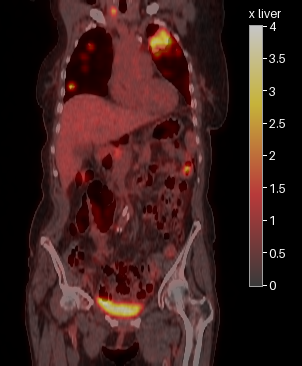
[18F]FDG PET/CT, coronal view; fused image.
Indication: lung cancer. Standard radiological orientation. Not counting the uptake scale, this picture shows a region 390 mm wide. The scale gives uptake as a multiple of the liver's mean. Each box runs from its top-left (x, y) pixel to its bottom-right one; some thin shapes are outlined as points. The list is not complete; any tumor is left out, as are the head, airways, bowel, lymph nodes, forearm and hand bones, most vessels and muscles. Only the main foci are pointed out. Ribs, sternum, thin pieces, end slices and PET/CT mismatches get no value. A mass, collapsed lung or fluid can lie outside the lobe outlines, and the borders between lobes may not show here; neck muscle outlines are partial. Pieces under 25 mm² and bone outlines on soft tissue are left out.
The plane lies in the front part of the trunk.
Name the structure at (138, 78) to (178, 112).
Myocardium.
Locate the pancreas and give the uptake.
At (110, 150) to (130, 184) and (141, 144) to (150, 159); mean uptake 0.8 times the liver's.
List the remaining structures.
Right iliopsoas: (62, 260) to (80, 287) and (53, 310) to (67, 321); mean uptake 0.4 times the liver's
Left iliopsoas: (153, 250) to (179, 274); mean uptake 0.3 times the liver's
Right femur: (60, 294) to (75, 309)
Gallbladder: (73, 141) to (92, 159); mean uptake 0.7 times the liver's
Left thyroid lobe: (124, 3) to (135, 21)
Left femur: (165, 285) to (212, 365); mean uptake 0.3 times the liver's
Aorta: (114, 38) to (140, 90) and (118, 206) to (129, 224); mean uptake 0.8 times the liver's
Left iliac artery: (155, 269) to (157, 274)
Left ribs: (155, 19) to (164, 27) and (174, 34) to (178, 40) and (184, 50) to (187, 55) and (188, 63) to (191, 71) and (189, 84) to (192, 93) and (191, 100) to (195, 108) and (193, 116) to (196, 124) and (196, 135) to (198, 143) and (199, 156) to (201, 162)
Right hip bone around the acetabulum: outline (41, 238) (48, 238) (52, 244) (61, 263) (66, 284) (70, 288) (80, 288) (84, 294) (88, 294) (90, 299) (93, 300) (89, 309) (78, 309) (73, 297) (69, 293) (63, 293) (51, 253) (45, 246) (42, 246) (40, 243); mean uptake 0.5 times the liver's
Right thyroid lobe: (110, 6) to (123, 21); overlapped by the focus
Right clavicle: (91, 9) to (104, 21)
Right iliac artery: (82, 272) to (87, 277)
Right ventricle: (122, 91) to (150, 112); mean uptake 0.8 times the liver's
Liver: (56, 94) to (153, 190); here 1.0 times the whole liver's mean
Left ilium and acetabulum: outline (193, 222) (199, 222) (200, 227) (195, 237) (192, 238) (185, 257) (183, 274) (187, 287) (174, 287) (170, 293) (166, 293) (162, 309) (160, 309) (158, 306) (160, 285) (163, 284) (164, 278) (174, 263) (177, 262) (180, 253) (188, 243); mean uptake 0.4 times the liver's
Right gluteus minimus: (43, 250) to (55, 296); mean uptake 0.4 times the liver's
Right ribs: (86, 25) to (94, 30) and (75, 41) to (77, 46) and (67, 56) to (69, 62) and (62, 72) to (65, 80) and (62, 88) to (63, 96) and (57, 103) to (61, 112) and (56, 125) to (59, 134) and (51, 147) to (53, 152) and (53, 169) to (55, 174)
Left upper lobe: (153, 38) to (190, 102) and (147, 25) to (157, 33); mean uptake 0.5 times the liver's away from the focus
Spleen: (185, 131) to (195, 152); mean uptake 0.7 times the liver's
Right upper lobe: (67, 28) to (110, 71); mean uptake 0.4 times the liver's
Left ventricle: (149, 84) to (173, 108) and (140, 84) to (143, 90); mean uptake 0.8 times the liver's
Left clavicle: (147, 3) to (157, 15)
Left iliac vein: (155, 272) to (159, 281)
Right pubic bone: (106, 316) to (117, 327)
Main pulmonary artery: (135, 56) to (151, 80); mean uptake 0.7 times the liver's
Right external iliac or femoral vein: (81, 278) to (85, 287)
Left pubic bone: (129, 316) to (140, 327)
Right middle lobe: (64, 69) to (110, 99); mean uptake 0.3 times the liver's outside the focus
Left gluteus medius: (193, 231) to (209, 293); mean uptake 0.3 times the liver's
Right gluteus medius: (32, 257) to (45, 293); mean uptake 0.3 times the liver's
Right atrium: (107, 75) to (126, 102); mean uptake 0.8 times the liver's
Stomach: (150, 116) to (183, 140) and (118, 138) to (127, 146); mean uptake 0.5 times the liver's
Urinary bladder: (97, 303) to (142, 318); peak uptake 3.7 times the liver's mean
Left gluteus minimus: (185, 250) to (199, 296)
There is a focus of increased uptake in the chest, left of the midline, next to the left upper lobe (peak uptake 3.5 times the liver's mean), at (149, 28) to (175, 58). There is a focus of increased uptake at the edge of the right middle lobe (peak uptake 2.6 times the liver's mean), at (67, 81) to (74, 87). Focal uptake at the edge of the right thyroid lobe, at (111, 6) to (116, 15): peak uptake 2.2 times the liver's mean. There is a focus of increased uptake in the left upper lobe (peak uptake 1.5 times the liver's mean), at (177, 50) to (179, 52).
Further areas of uptake in the abdomen or pelvis: (185, 166) to (188, 171); peak uptake 2.6 times the liver's mean.